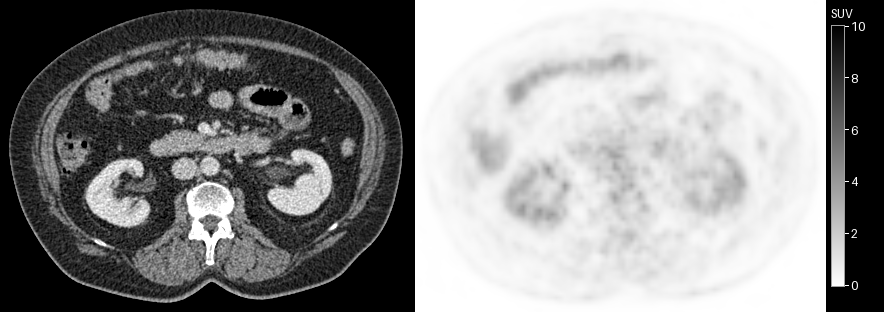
[18F]FDG PET/CT, axial view; left: CT; right: PET, darker meaning more uptake.
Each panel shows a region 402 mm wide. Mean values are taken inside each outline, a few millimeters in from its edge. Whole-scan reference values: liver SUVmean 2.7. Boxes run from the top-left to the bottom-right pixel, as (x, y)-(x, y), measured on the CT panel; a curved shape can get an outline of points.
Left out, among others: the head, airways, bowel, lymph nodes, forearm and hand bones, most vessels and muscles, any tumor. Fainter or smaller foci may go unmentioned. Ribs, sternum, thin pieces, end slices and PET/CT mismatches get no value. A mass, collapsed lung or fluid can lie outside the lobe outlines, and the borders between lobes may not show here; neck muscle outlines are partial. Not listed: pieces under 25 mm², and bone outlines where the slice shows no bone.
The slice passes through the abdomen.
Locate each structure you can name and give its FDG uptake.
[{"structure": "left kidney", "location": "(268, 150)-(332, 215)", "uptake": "SUVmean 2.5, similar to the liver"}, {"structure": "right kidney", "location": "(86, 159)-(150, 226)", "uptake": "SUVmean 2.7, similar to the liver"}, {"structure": "pancreas", "location": "(166, 130)-(202, 150)", "uptake": "SUVmean 1.7, below the liver"}, {"structure": "aorta", "location": "(200, 156)-(219, 175)", "uptake": "SUVmean 2.2, below the liver"}, {"structure": "inferior vena cava", "location": "(172, 158)-(196, 178)", "uptake": "SUVmean 1.8, below the liver"}, {"structure": "left deep back muscles", "location": "(217, 233)-(284, 278)", "uptake": "SUVmean 0.9"}, {"structure": "right deep back muscles", "location": "(137, 239)-(202, 281)", "uptake": "SUVmean 0.9"}, {"structure": "left psoas", "location": "(232, 188)-(244, 220)"}, {"structure": "right psoas", "location": "(174, 194)-(185, 223)"}, {"structure": "vertebrae (parts of two levels)", "location": "(187, 183)-(234, 238) and outline (220, 227) (226, 235) (218, 238) (214, 244) (212, 263) (209, 265) (206, 262) (207, 244) (202, 238) (197, 238) (198, 230) (202, 229) (203, 232) (208, 233) (209, 238) (212, 238)", "uptake": "SUVmean 2.3"}, {"structure": "right rib", "location": "(94, 239)-(108, 246)"}]